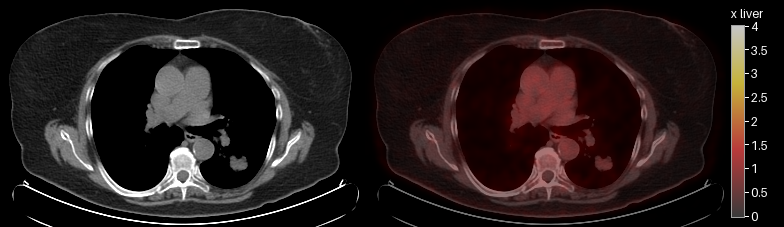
[18F]FDG PET/CT, axial view; left: CT; right: fused PET/CT.
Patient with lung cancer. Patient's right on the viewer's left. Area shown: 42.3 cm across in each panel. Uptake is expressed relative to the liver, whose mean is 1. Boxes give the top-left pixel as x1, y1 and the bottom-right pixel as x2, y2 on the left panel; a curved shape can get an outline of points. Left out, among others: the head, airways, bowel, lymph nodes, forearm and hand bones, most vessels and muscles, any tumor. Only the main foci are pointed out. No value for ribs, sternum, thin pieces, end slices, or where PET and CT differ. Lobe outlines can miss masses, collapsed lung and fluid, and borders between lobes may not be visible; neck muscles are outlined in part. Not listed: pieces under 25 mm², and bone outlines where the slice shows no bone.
The slice passes through the chest.
Anatomy and uptake:
Left lower lobe: x1=201 y1=133 x2=270 y2=187; mean uptake 0.3 times the liver's
Right lower lobe: x1=96 y1=127 x2=183 y2=190; mean uptake 0.3 times the liver's
Right middle lobe: x1=116 y1=110 x2=143 y2=125
Left upper lobe: x1=183 y1=49 x2=275 y2=135; mean uptake 0.2 times the liver's
Right upper lobe: x1=92 y1=46 x2=176 y2=141; mean uptake 0.2 times the liver's
Aorta: x1=156 y1=65 x2=183 y2=94 and x1=193 y1=138 x2=214 y2=160; mean uptake 0.8 times the liver's
Pulmonary artery: x1=148 y1=67 x2=208 y2=125 and x1=222 y1=136 x2=228 y2=143; mean uptake 0.8 times the liver's
Left deep back muscles: x1=188 y1=187 x2=208 y2=198
Right deep back muscles: x1=157 y1=188 x2=179 y2=199
Left scapula: x1=272 y1=134 x2=299 y2=165
Right scapula: x1=61 y1=132 x2=92 y2=169
Sternum: x1=174 y1=40 x2=199 y2=48
Vertebrae (parts of two levels): outline 179,149 185,149 191,155 194,163 192,175 207,186 207,191 189,184 171,186 158,192 172,176 171,154 and x1=180 y1=186 x2=186 y2=197
Right ribs: x1=99 y1=57 x2=114 y2=69 and x1=86 y1=87 x2=93 y2=101 and x1=86 y1=120 x2=92 y2=138 and outline 100,166 118,186 136,192 155,187 164,178 169,166 171,173 159,190 148,195 131,196 116,191 103,176
Left ribs: x1=254 y1=66 x2=268 y2=80 and x1=272 y1=88 x2=279 y2=98 and x1=276 y1=107 x2=281 y2=120 and x1=266 y1=138 x2=274 y2=162 and x1=194 y1=166 x2=209 y2=188